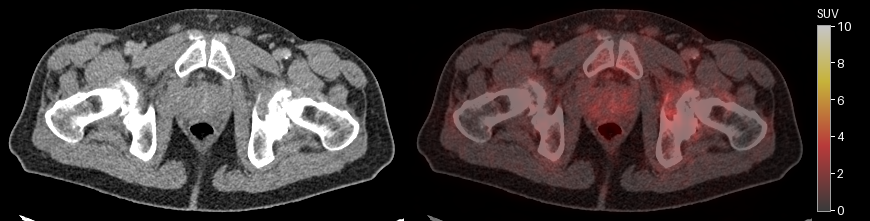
[18F]FDG PET/CT, axial view; CT on the left, PET fused with CT on the right.
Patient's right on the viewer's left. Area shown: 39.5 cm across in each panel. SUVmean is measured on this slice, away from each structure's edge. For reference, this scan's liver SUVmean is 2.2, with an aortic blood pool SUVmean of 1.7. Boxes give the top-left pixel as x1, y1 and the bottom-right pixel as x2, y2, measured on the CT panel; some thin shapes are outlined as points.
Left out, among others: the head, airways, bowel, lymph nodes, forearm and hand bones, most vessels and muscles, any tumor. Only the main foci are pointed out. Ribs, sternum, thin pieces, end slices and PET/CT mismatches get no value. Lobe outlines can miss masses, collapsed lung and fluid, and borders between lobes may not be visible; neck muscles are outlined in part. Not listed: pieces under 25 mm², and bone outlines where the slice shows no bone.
Pelvic level.
On this slice:
- Left femoral artery: x1=282 y1=49 x2=289 y2=57
- Right femoral artery: x1=127 y1=42 x2=132 y2=49
- Left gluteus maximus: x1=216 y1=153 x2=345 y2=191; SUVmean 0.5
- Right gluteus maximus: x1=41 y1=138 x2=183 y2=188; SUVmean 0.5
- Left iliopsoas: x1=290 y1=59 x2=321 y2=92; SUVmean 0.8
- Right iliopsoas: x1=87 y1=50 x2=123 y2=77; SUVmean 0.8
- Left acetabulum and ischium: x1=249 y1=110 x2=286 y2=168; SUVmean 1.4
- Left pubic bone: x1=209 y1=38 x2=234 y2=78; SUVmean 1.6
- Right ischium: x1=127 y1=107 x2=155 y2=160; SUVmean 1.1
- Right pubic bone: x1=175 y1=35 x2=204 y2=77; SUVmean 1.5
- Left femur: x1=267 y1=88 x2=358 y2=150; SUVmean 0.6
- Right femur: x1=45 y1=79 x2=138 y2=142; SUVmean 0.6